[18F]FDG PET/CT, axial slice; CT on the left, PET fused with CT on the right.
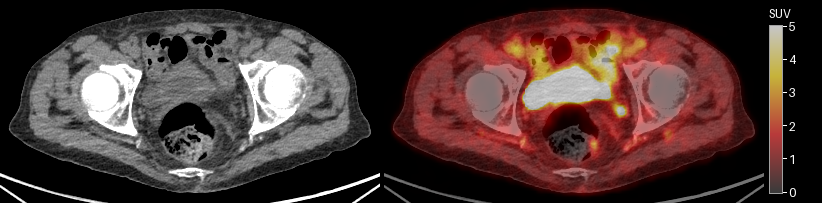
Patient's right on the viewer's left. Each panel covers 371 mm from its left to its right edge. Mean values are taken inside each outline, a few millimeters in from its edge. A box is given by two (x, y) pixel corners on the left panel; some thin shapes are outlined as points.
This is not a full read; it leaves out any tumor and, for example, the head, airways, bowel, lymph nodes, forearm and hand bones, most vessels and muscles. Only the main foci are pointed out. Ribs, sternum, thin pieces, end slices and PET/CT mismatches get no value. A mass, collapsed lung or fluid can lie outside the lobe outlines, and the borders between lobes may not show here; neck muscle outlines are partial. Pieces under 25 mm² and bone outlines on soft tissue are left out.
The slice passes through the pelvis.
Bladder (154, 67)-(213, 95): peak above the display maximum of SUV 5. Left external iliac or femoral artery at (250, 38)-(262, 48). Right external iliac or femoral artery at (119, 42)-(129, 52). The left external iliac or femoral vein is at (239, 45)-(252, 57). Right external iliac or femoral vein at (128, 46)-(140, 58). The left gluteus maximus is at outline (342, 116) (346, 119) (346, 128) (331, 139) (270, 159) (242, 173) (232, 175) (227, 171) (235, 160) (258, 146) (300, 128), mean SUV 1.1. Right gluteus maximus outline (39, 125) (90, 134) (129, 148) (158, 167) (166, 178) (156, 178) (99, 153) (45, 139) (37, 131): mean SUV 1.1. The left gluteus medius is at (317, 67)-(344, 119), mean SUV 1.1. Right gluteus medius, (30, 70)-(60, 124), mean SUV 1.0. Left gluteus minimus, (305, 61)-(325, 111), mean SUV 1.1. The right gluteus minimus is at (55, 83)-(85, 118). Left iliopsoas muscle (256, 37)-(293, 60): mean SUV 1.4. Right iliopsoas muscle (84, 40)-(126, 64): mean SUV 1.5. The left pelvic bone around the acetabulum is at (240, 60)-(295, 137), mean SUV 1.0. Right pelvic bone around the acetabulum, (90, 64)-(140, 135), mean SUV 0.8. The sacrum is at (171, 168)-(208, 176). The left femur is at (264, 64)-(305, 108), mean SUV 0.3. Right femur (81, 71)-(118, 110): mean SUV 0.3.
On PET there is increased uptake at (140, 67)-(225, 108), in or next to the bladder (peak above the display maximum of SUV 5).
Further areas of uptake in the abdomen or pelvis: (224, 48)-(231, 52) and (234, 108)-(239, 114); brightest of these: peak above the display maximum of SUV 5.